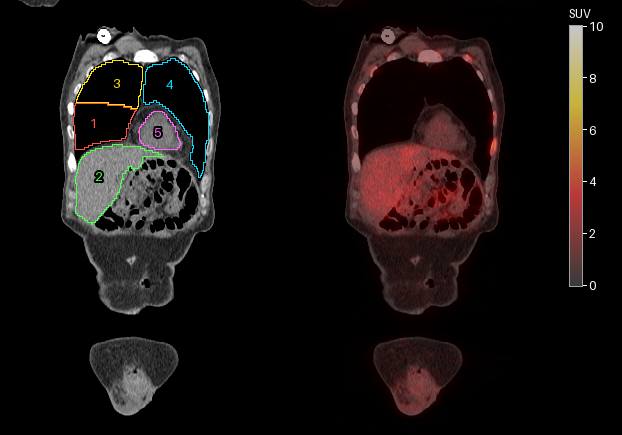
FDG PET/CT, coronal reformat; left: CT; right: fused PET/CT.
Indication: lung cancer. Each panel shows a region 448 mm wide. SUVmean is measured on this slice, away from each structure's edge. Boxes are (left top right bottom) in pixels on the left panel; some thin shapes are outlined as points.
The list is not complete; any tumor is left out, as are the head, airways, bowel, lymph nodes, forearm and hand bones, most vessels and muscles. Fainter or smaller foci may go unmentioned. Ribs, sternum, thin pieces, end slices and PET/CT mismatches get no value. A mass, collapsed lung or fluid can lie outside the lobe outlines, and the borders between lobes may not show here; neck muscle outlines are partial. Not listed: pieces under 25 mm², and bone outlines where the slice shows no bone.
The plane lies in the front part of the trunk.
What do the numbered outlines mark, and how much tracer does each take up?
1: right middle lobe, SUVmean 0.3, well below the liver
2: liver, SUVmean 2.5
3: right upper lobe, SUVmean 0.3, well below the liver
4: left upper lobe, SUVmean 0.3, well below the liver
5: right ventricle, SUVmean 1.3, below the liver
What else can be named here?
Gallbladder: (123 172 126 179)
Right lower lobe: (75 150 81 156)
Stomach: (174 167 177 170)
Sternum: (134 49 156 63)
Right ribs: (103 54 111 61) and (86 67 92 76) and (74 84 80 93) and (68 103 72 113) and (68 127 73 138) and (68 154 75 170)
Left ribs: (181 54 184 59) and (192 71 198 80) and (204 90 208 100) and (209 112 211 125) and (206 141 210 153)
There is a focus of increased uptake in a left rib (peak SUV 4.9 in this picture), at (207 142 211 149).